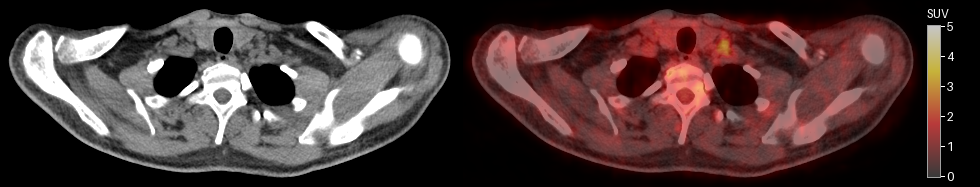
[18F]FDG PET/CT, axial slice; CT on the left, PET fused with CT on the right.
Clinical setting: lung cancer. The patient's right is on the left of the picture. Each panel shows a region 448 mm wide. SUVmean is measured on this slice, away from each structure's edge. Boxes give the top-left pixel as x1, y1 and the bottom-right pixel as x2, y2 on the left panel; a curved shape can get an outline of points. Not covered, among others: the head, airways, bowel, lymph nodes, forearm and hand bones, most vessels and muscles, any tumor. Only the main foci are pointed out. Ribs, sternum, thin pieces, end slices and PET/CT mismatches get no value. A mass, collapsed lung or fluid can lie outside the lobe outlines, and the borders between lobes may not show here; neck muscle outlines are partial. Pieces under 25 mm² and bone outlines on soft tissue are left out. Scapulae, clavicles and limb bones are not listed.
Level of the thoracic inlet.
Anatomy and uptake:
- Left upper lobe: x1=250 y1=64 x2=292 y2=103; SUVmean 0.4
- Right upper lobe: x1=155 y1=58 x2=194 y2=96; SUVmean 0.6
- Left deep back muscles: x1=227 y1=111 x2=258 y2=143; SUVmean 0.8
- Right deep back muscles: x1=183 y1=106 x2=217 y2=139; SUVmean 0.9
- Vertebrae (parts of three levels): x1=203 y1=63 x2=238 y2=82 and outline 229,81 238,83 246,102 231,112 218,143 218,114 209,103 189,103 187,98 202,91 204,84 and x1=253 y1=111 x2=258 y2=119; SUVmean 1.9
- Right ribs: x1=149 y1=60 x2=163 y2=73 and x1=178 y1=77 x2=202 y2=96 and x1=146 y1=95 x2=168 y2=107
- Left ribs: x1=279 y1=66 x2=295 y2=77 and x1=241 y1=74 x2=251 y2=88 and x1=292 y1=98 x2=305 y2=110 and x1=264 y1=111 x2=276 y2=119